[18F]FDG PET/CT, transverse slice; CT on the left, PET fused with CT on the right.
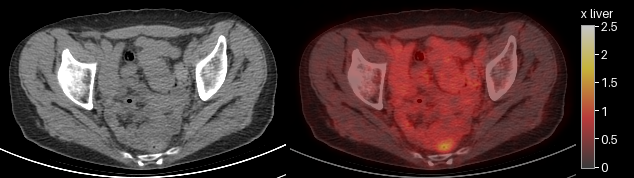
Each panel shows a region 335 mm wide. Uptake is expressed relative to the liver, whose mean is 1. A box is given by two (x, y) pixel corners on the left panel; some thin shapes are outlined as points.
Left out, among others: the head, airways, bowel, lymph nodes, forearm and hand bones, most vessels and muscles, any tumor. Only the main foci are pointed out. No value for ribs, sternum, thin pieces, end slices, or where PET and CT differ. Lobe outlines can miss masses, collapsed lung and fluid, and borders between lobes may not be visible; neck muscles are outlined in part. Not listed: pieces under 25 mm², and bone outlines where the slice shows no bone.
The slice passes through the pelvis.
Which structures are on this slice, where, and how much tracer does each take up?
Outlined structures:
- Left external iliac artery: (188, 42)-(196, 49)
- Right external iliac or femoral artery: (85, 42)-(94, 50)
- Left external iliac vein: (184, 48)-(191, 66)
- Right external iliac or femoral vein: (93, 48)-(101, 61)
- Left gluteus maximus: outline (257, 88) (256, 102) (245, 124) (196, 151) (188, 152) (185, 149) (186, 144) (217, 115); mean uptake 0.3 times the liver's
- Right gluteus maximus: outline (33, 99) (50, 105) (103, 137) (118, 151) (121, 158) (111, 157) (52, 134) (43, 125); mean uptake 0.3 times the liver's
- Left gluteus medius: (218, 33)-(263, 105); mean uptake 0.3 times the liver's
- Right gluteus medius: (20, 43)-(51, 102); mean uptake 0.3 times the liver's
- Left gluteus minimus: outline (233, 35) (238, 37) (242, 63) (230, 85) (219, 94) (230, 69) (230, 38); mean uptake 0.2 times the liver's
- Right gluteus minimus: outline (47, 45) (51, 47) (53, 72) (67, 99) (50, 87) (40, 68) (42, 53); mean uptake 0.3 times the liver's
- Left iliopsoas: outline (217, 25) (223, 25) (225, 30) (206, 55) (191, 63) (190, 54) (194, 46) (207, 37); mean uptake 0.4 times the liver's
- Right iliopsoas: (58, 34)-(93, 63); mean uptake 0.4 times the liver's
- Left ilium: (196, 36)-(226, 100); mean uptake 0.4 times the liver's
- Right ilium and acetabulum: (58, 49)-(95, 108); mean uptake 0.4 times the liver's
- Coccyx or lowest sacrum: outline (172, 148) (178, 150) (174, 153) (165, 154) (160, 163) (157, 163) (155, 159) (150, 159) (144, 160) (141, 165) (134, 159) (125, 157) (122, 154) (127, 153) (136, 158) (143, 155) (165, 153)